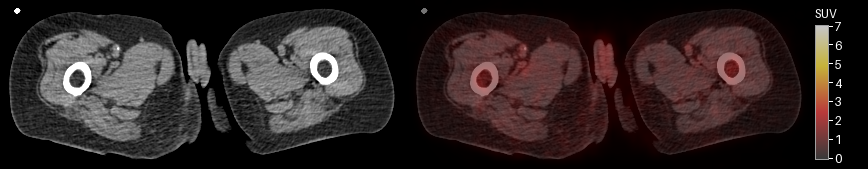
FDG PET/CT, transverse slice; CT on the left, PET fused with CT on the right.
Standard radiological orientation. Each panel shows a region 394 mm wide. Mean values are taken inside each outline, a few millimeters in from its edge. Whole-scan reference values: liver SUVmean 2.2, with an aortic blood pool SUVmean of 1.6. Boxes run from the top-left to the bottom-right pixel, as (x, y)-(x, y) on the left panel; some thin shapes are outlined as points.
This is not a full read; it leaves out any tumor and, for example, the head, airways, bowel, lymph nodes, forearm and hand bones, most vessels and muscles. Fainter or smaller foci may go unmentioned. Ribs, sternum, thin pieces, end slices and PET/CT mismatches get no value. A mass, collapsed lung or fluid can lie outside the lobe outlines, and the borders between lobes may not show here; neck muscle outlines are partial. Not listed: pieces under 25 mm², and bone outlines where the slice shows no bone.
Upper thighs.
Anatomy and uptake:
Left gluteus maximus: (274, 93)-(325, 130); mean SUV 0.6
Right gluteus maximus: (76, 102)-(137, 138); mean SUV 0.7
Left femur: (310, 52)-(338, 84); mean SUV 1.2
Right femur: (63, 62)-(90, 95); mean SUV 1.2